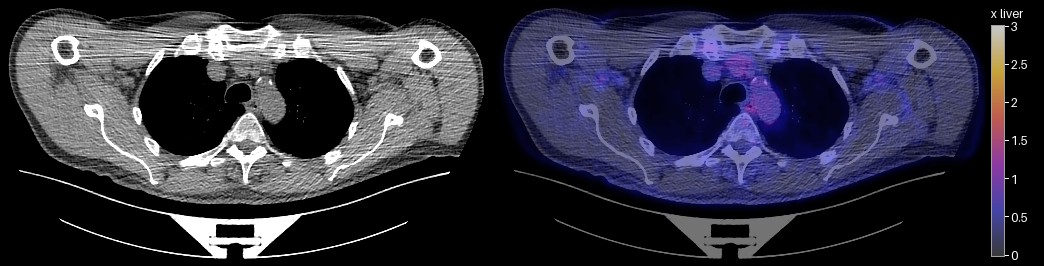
[18F]FDG PET/CT, axial view; left: CT; right: fused PET/CT.
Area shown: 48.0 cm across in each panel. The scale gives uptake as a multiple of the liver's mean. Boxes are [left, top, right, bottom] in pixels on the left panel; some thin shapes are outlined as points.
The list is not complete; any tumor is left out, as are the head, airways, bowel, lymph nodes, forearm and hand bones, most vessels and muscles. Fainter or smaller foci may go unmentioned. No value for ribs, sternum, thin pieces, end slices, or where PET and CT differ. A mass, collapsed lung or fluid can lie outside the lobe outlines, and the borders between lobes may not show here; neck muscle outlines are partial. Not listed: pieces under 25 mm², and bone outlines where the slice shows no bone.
Chest.
The left upper lobe is at [263, 62, 351, 158], mean uptake 0.2 times the liver's. Right upper lobe [142, 59, 245, 155]: mean uptake 0.2 times the liver's. Aorta at [271, 102, 277, 109]. Left deep back muscles [251, 158, 282, 182]: mean uptake 0.5 times the liver's. Right deep back muscles, [210, 160, 239, 182], mean uptake 0.5 times the liver's. Left clavicle: [272, 44, 287, 56]. The right clavicle is at [206, 37, 225, 59]. Left humerus, [412, 40, 441, 68], mean uptake 0.2 times the liver's. Right humerus [51, 35, 79, 65]: mean uptake 0.1 times the liver's. Left scapula at outline 390,113 401,116 402,121 386,129 381,142 373,151 357,162 340,168 330,179 338,166 354,162 376,145 384,129 385,118. The right scapula is at outline 95,103 102,109 106,136 123,151 140,159 148,167 155,183 151,182 147,169 141,163 117,150 104,138 99,120 89,116 84,108 86,104. Sternum: [219, 26, 278, 50]. The vertebrae (parts of two levels) are at [230, 114, 264, 142] and [228, 145, 241, 154] and [253, 146, 264, 153] and outline 262,151 266,151 266,153 263,154 262,156 260,156 258,158 258,159 256,159 255,161 254,161 252,163 252,164 250,165 250,167 249,168 249,171 247,172 247,181 246,182 243,181 243,171 242,170 242,163 240,162 239,160 237,159 237,158 235,156 233,156 233,155 231,154 230,152 231,154 238,154 240,157 250,157 251,155 253,155 254,154 258,154 259,152 261,152 and [211, 158, 224, 165], mean uptake 0.6 times the liver's. The right ribs are at [176, 35, 199, 54] and [146, 51, 162, 74] and [133, 108, 141, 124] and [145, 137, 158, 154] and outline 227,137 227,145 207,164 180,164 182,160 193,155 216,148. The left ribs are at [293, 37, 314, 57] and [337, 68, 352, 90] and [348, 123, 356, 137] and [325, 151, 339, 164] and [281, 156, 291, 165].